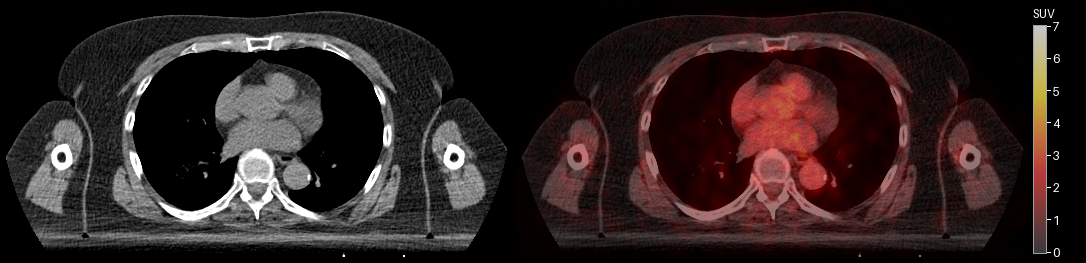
PET/CT with FDG, axial slice; CT on the left, PET fused with CT on the right.
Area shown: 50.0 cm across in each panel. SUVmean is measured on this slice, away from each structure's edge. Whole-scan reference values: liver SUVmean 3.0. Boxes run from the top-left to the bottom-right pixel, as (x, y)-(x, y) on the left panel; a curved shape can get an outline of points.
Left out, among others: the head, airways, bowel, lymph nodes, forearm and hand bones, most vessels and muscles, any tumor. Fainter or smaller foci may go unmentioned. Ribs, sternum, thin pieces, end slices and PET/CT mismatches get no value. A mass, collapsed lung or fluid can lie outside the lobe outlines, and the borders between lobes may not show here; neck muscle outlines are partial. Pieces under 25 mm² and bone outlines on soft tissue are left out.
Thoracic level.
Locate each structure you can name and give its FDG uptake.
Left lower lobe, (289, 126)-(382, 209), SUVmean about 0.6, well below the liver. The right lower lobe is at (134, 127)-(236, 209), SUVmean about 0.6, well below the liver. Right middle lobe, (134, 57)-(240, 139), SUVmean about 0.5, well below the liver. The left upper lobe is at (258, 49)-(382, 137), SUVmean about 0.5, well below the liver. Right upper lobe at (186, 50)-(257, 71). Myocardium, (281, 95)-(323, 132), SUVmean about 1.4, below the liver. Left atrium (229, 120)-(299, 149): SUVmean about 2.5, below the liver. Right atrium (214, 80)-(237, 122): SUVmean about 2.1, below the liver. The right ventricle is at (264, 72)-(297, 99), SUVmean about 2.2, below the liver. Aorta (238, 86)-(274, 119) and (283, 161)-(310, 189): SUVmean about 2.5, below the liver. Left deep back muscles (261, 204)-(296, 225): SUVmean about 0.8. The right deep back muscles are at (220, 204)-(251, 223), SUVmean about 1.1. Left humerus, (443, 144)-(463, 168), SUVmean about 0.8. The right humerus is at (52, 143)-(72, 169), SUVmean about 1.1. Sternum: (245, 37)-(274, 50). Vertebrae (parts of two levels) at (241, 187)-(250, 199) and (263, 190)-(271, 199) and (243, 200)-(270, 217). Right ribs: (181, 44)-(196, 54) and (137, 77)-(150, 94) and (126, 112)-(134, 131) and (131, 153)-(142, 179) and outline (236, 175) (241, 181) (239, 191) (226, 206) (213, 213) (197, 219) (183, 219) (169, 213) (161, 205) (184, 212) (205, 209) (232, 188). Left ribs at (323, 43)-(350, 59) and (374, 87)-(384, 103) and (383, 126)-(390, 146) and (365, 166)-(379, 193) and outline (275, 182) (277, 182) (279, 190) (290, 201) (316, 216) (306, 216) (287, 208) (273, 191).